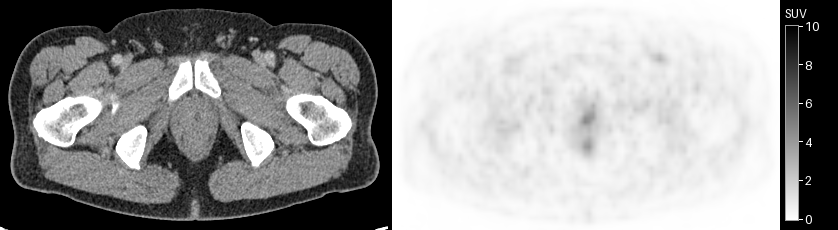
PET/CT with FDG, transverse slice; left: CT; right: PET, darker meaning more uptake.
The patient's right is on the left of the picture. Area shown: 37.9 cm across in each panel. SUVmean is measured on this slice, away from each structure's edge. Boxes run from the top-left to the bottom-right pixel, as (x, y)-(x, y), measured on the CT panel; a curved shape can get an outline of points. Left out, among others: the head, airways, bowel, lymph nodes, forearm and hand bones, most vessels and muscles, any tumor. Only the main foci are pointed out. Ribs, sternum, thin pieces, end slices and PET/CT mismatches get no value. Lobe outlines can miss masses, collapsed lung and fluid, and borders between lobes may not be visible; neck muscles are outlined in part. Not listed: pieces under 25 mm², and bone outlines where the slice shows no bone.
Pelvis.
Anatomy and uptake:
Right femoral artery: (112, 54)-(120, 64)
Left gluteus maximus: (212, 148)-(347, 201); SUVmean 0.7
Right gluteus maximus: (40, 148)-(176, 201); SUVmean 0.7
Left iliopsoas: (282, 60)-(313, 88); SUVmean 0.9
Right iliopsoas: (74, 62)-(108, 90); SUVmean 0.8
Left ischium: (241, 123)-(273, 165); SUVmean 0.5
Left pubic bone: (195, 60)-(220, 97); SUVmean 0.6
Right ischium: (115, 126)-(147, 168); SUVmean 0.5
Right pubic body: (169, 62)-(191, 101); SUVmean 0.6
Left femur: (285, 94)-(350, 145); SUVmean 0.5
Right femur: (34, 96)-(105, 146) and (111, 95)-(118, 114); SUVmean 0.5
There is also increased uptake at (191, 117)-(198, 123) (peak SUV 4.6 in this picture).